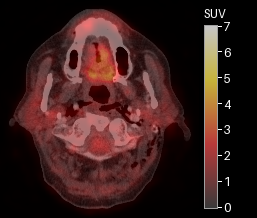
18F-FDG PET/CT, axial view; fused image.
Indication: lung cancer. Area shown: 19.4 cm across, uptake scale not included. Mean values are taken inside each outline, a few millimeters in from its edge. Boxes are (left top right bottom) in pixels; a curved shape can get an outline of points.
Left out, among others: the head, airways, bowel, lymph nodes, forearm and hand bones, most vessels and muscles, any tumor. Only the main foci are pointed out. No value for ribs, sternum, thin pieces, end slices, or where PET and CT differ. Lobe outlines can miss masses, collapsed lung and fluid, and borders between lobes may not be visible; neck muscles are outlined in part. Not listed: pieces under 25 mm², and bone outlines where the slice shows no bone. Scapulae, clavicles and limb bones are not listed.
Level of the upper cervical spine.
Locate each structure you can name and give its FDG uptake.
Cervical vertebrae (parts of two levels): (87 114 108 130) and (55 118 89 145) and (110 118 140 145) and (84 152 109 159); SUVmean 1.4
There is a focus of increased uptake at the level of the upper neck, over 4 cm in front of the spine, near the midline (peak SUV 3.8 in this picture), at (88 49 115 80).